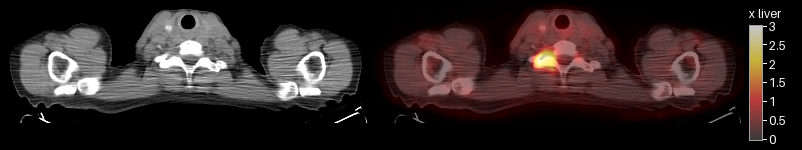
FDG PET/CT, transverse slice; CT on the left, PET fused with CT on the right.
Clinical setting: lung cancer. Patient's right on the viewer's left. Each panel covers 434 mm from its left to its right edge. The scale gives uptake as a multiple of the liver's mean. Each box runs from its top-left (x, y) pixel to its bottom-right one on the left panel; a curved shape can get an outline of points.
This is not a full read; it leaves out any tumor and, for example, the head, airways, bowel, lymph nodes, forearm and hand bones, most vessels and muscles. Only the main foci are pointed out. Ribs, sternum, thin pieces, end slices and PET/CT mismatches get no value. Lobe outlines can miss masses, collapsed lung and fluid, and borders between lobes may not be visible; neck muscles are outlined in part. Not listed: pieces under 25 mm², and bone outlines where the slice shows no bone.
The slice passes through the thoracic inlet.
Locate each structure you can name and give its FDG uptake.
Outlined structures:
Left thyroid lobe: (200, 25) to (206, 36)
Left deep back muscles: (194, 70) to (214, 87); mean uptake 0.4 times the liver's
Right deep back muscles: (161, 68) to (182, 86); mean uptake 0.4 times the liver's
Left clavicle: (279, 83) to (297, 97)
Right clavicle: (78, 79) to (98, 93)
Left humerus: (298, 51) to (324, 85); mean uptake 0.3 times the liver's
Right humerus: (48, 51) to (77, 84); mean uptake 0.4 times the liver's
Left scapula: (299, 81) to (319, 94)
Right scapula: (56, 79) to (76, 93)
Vertebrae (parts of two levels): (158, 40) to (201, 53) and (160, 57) to (181, 67) and (199, 58) to (218, 71) and (174, 62) to (203, 81)
Right rib: (155, 52) to (171, 61)
Left rib: (217, 60) to (226, 66)
A focus of increased uptake lies at the edge of the spine, at (160, 49) to (183, 70); peak uptake 2.8 times the liver's mean. At the edge of a vertebra, degenerative change or muscle can take up FDG; infection, inflammation or a tumor can look the same.